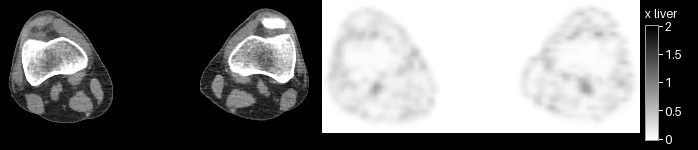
18F-FDG PET/CT, axial slice; left: CT; right: PET, darker meaning more uptake.
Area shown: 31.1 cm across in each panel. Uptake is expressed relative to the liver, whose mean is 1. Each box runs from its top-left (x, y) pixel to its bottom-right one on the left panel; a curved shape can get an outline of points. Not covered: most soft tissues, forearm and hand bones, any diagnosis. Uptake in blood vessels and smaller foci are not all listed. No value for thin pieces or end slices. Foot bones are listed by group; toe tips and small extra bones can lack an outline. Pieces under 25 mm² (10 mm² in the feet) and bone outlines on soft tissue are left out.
Level of the knees.
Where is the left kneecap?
At (262, 15) to (286, 27).
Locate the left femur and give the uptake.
At (228, 33) to (295, 82); about 0.1 x liver.
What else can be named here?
Right femur: (22, 37) to (87, 85); about 0.1 x liver